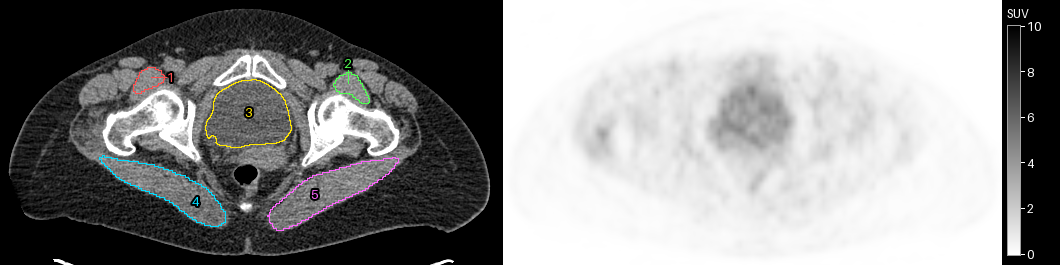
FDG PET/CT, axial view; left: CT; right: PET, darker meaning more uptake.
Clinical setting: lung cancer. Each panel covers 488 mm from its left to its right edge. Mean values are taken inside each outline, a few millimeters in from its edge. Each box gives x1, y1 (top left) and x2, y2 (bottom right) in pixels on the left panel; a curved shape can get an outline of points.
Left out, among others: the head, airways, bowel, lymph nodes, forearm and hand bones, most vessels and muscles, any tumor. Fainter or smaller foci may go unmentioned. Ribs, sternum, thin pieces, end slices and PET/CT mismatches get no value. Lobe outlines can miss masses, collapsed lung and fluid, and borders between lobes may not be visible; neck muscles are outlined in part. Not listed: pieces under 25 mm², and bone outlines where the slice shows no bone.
The slice passes through the pelvis.
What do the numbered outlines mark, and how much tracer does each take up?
1: right iliopsoas muscle, mean SUV 0.9
2: left iliopsoas muscle, mean SUV 0.9
3: bladder, SUV up to 5.1 here
4: right gluteus maximus, mean SUV 0.7
5: left gluteus maximus, mean SUV 0.8
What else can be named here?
Left femoral artery: x1=327 y1=64 x2=337 y2=74
Right femoral artery: x1=164 y1=58 x2=172 y2=68
Left femoral vein: x1=316 y1=66 x2=325 y2=73
Right femoral vein: x1=173 y1=63 x2=181 y2=68
Left pelvic bone around the acetabulum: x1=302 y1=104 x2=343 y2=166; mean SUV 1.3
Left pubis: x1=253 y1=55 x2=286 y2=88; mean SUV 2.1
Right pelvic bone around the acetabulum: x1=159 y1=101 x2=198 y2=160; mean SUV 1.4
Right pubis: x1=213 y1=55 x2=249 y2=85; mean SUV 1.9
Coccyx or lowest sacrum: x1=241 y1=203 x2=251 y2=211
Left femur: x1=318 y1=94 x2=398 y2=155; mean SUV 1.0
Right femur: x1=103 y1=89 x2=183 y2=155; mean SUV 1.0
Increased uptake in or close to the bladder lies at x1=220 y1=111 x2=241 y2=134, x1=244 y1=86 x2=253 y2=99 and x1=256 y1=101 x2=276 y2=116; highest among them: SUV up to 5.1 here.